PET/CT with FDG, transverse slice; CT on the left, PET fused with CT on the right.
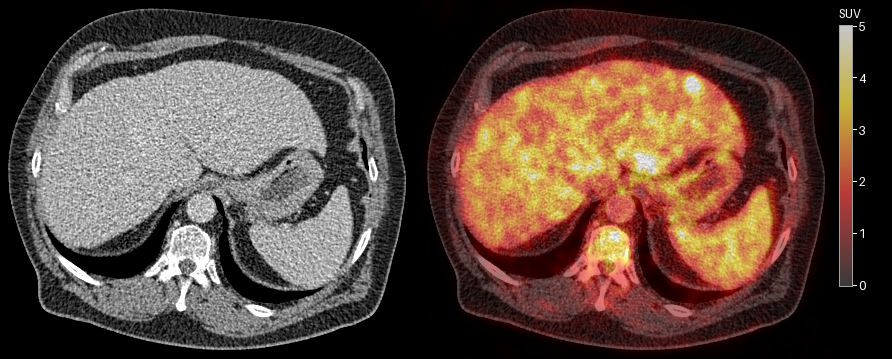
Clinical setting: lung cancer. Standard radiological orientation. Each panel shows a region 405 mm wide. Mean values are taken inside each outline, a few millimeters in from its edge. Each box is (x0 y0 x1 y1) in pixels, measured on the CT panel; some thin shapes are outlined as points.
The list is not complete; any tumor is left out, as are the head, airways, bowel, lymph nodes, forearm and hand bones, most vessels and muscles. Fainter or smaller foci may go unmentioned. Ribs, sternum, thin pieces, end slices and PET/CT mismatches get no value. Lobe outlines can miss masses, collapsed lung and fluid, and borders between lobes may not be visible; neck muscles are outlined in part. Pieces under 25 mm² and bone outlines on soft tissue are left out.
Lower chest and upper abdomen.
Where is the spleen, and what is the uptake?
At (248 185 352 287); SUVmean 3.0, similar to the liver.
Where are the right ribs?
At (33 150 39 172) and (57 254 98 283) and (145 256 167 275).
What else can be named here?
Vertebrae (parts of two levels): (159 225 209 287) and (176 284 187 310); SUVmean 3.5
Stomach: (217 148 323 221); SUVmean 2.4; within 1 cm of its outline or inside it: peak above SUV 5, the top of the scale
Liver: (40 60 326 246); SUVmean 2.8 outside the foci
Inferior vena cava: (164 174 181 190)
Left lower lobe: outline 222,233 233,264 248,281 282,293 310,293 274,303 254,300 239,292 228,280 222,264 and (216 199 221 210)
Aorta: (187 193 215 221); SUVmean 1.9, below the liver
Left deep back muscles: (188 287 250 330); SUVmean 0.9
Right lower lobe: outline 173,207 155,257 127,277 110,277 82,269 65,257 51,238 84,258 121,258 143,247; SUVmean 0.6, well below the liver
Right deep back muscles: (102 279 176 315); SUVmean 0.8
Left ribs: (368 157 377 180) and (353 228 370 261) and (207 261 220 283) and (247 305 273 316)
Focal uptake in the liver, at (266 77 281 94): peak above SUV 5, the top of the scale. A focus of increased uptake lies in the liver, at (213 151 238 170); peak above SUV 5, the top of the scale.